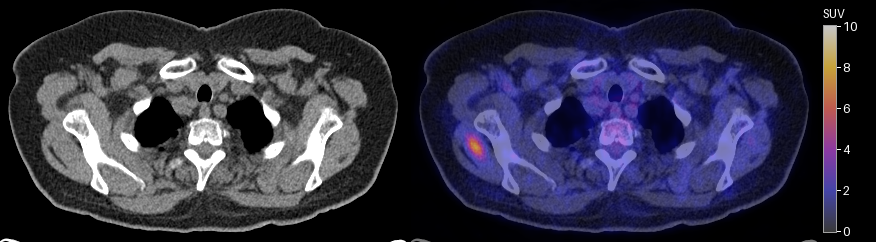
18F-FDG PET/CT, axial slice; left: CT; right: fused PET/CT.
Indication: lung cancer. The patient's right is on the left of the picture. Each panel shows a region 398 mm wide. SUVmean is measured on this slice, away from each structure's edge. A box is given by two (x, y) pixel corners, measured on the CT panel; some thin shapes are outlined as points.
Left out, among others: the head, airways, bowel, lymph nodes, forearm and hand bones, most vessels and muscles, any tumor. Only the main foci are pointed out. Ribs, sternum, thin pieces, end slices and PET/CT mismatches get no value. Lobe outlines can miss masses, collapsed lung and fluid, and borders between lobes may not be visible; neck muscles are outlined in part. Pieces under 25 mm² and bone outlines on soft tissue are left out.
Level of the thoracic inlet.
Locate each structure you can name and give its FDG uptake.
[{"structure": "left upper lobe", "location": "(228, 99)-(270, 150)", "uptake": "SUVmean about 0.7"}, {"structure": "right upper lobe", "location": "(136, 99)-(180, 146)", "uptake": "SUVmean about 0.8"}, {"structure": "left thyroid lobe", "location": "(206, 75)-(226, 92)", "uptake": "SUVmean about 2.1"}, {"structure": "right thyroid lobe", "location": "(189, 76)-(205, 90)"}, {"structure": "left deep back muscles", "location": "(210, 162)-(243, 187)", "uptake": "SUVmean about 1.4"}, {"structure": "right deep back muscles", "location": "(165, 162)-(197, 186)", "uptake": "SUVmean about 1.3"}, {"structure": "right clavicle", "location": "(160, 58)-(194, 78)", "uptake": "SUVmean about 1.9"}, {"structure": "left scapula", "location": "outline (326, 108) (338, 116) (342, 125) (325, 142) (318, 169) (320, 183) (306, 190) (313, 168) (311, 163) (304, 160) (296, 168) (289, 165) (292, 158) (305, 151) (303, 136)", "uptake": "SUVmean about 1.7"}, {"structure": "right scapula", "location": "outline (74, 110) (83, 110) (87, 114) (100, 137) (104, 153) (122, 168) (113, 165) (100, 168) (108, 187) (107, 193) (93, 187) (93, 173) (81, 143) (64, 127) (64, 119)", "uptake": "SUVmean about 1.5"}, {"structure": "vertebrae (parts of two levels)", "location": "(188, 119)-(221, 144) and (188, 150)-(195, 154) and outline (185, 151) (191, 155) (197, 153) (204, 161) (214, 153) (224, 153) (224, 157) (209, 171) (201, 189) (198, 189) (198, 167) (185, 155) and (170, 159)-(180, 164)", "uptake": "SUVmean about 2.7"}, {"structure": "right ribs", "location": "(134, 99)-(149, 114) and (122, 135)-(138, 150)"}, {"structure": "left ribs", "location": "(264, 105)-(278, 126) and (265, 142)-(283, 157)"}]
A focus of increased uptake lies at the level of the lower neck or upper chest, 14 cm right of the midline, at (55, 134)-(73, 158); peak SUV 7.8 in this picture.